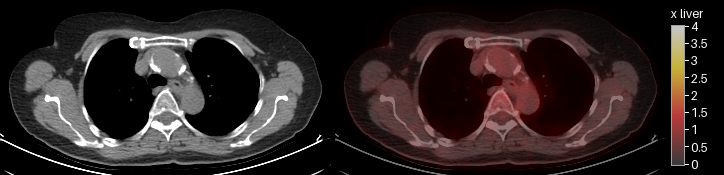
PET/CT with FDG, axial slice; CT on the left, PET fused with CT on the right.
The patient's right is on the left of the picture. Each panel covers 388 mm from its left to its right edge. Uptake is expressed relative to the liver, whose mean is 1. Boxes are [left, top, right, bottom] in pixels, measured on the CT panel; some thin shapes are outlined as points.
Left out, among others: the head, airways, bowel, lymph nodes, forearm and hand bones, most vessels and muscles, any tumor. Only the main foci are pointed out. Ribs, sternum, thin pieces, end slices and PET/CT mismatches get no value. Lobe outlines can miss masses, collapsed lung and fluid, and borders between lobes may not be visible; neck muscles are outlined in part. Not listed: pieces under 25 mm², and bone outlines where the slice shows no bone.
The slice passes through the chest.
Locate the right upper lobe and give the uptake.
At [84, 39, 152, 138]; mean uptake 0.2 times the liver's.
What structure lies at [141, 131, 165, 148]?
Right deep back muscles, mean uptake 0.4 times the liver's.
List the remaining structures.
Aorta: [153, 47, 181, 76] and [181, 87, 204, 114]; mean uptake 0.7 times the liver's
Right ribs: [85, 49, 97, 72] and [83, 108, 88, 120] and [135, 118, 152, 139] and [91, 126, 98, 135] and [106, 139, 117, 146]
Left upper lobe: [187, 38, 258, 133]; mean uptake 0.2 times the liver's
Left lower lobe: outline 186,115 224,133 209,134 200,131 190,123
Left ribs: [228, 39, 243, 54] and [259, 76, 263, 90] and [254, 101, 261, 115] and [180, 118, 200, 135] and [230, 123, 245, 137]
Sternum: [143, 36, 187, 47]
Left deep back muscles: [172, 129, 196, 146]; mean uptake 0.4 times the liver's
Left scapula: outline 278,96 286,96 287,98 277,101 273,116 251,135 251,142 231,145 244,140 254,130 266,122 273,113 275,101
Right scapula: outline 47,95 58,98 61,115 84,139 92,142 97,139 102,142 102,146 75,143 78,137 76,133 61,118 57,103 45,99
Vertebra: [152, 90, 179, 114] and [152, 121, 181, 138]; mean uptake 0.8 times the liver's